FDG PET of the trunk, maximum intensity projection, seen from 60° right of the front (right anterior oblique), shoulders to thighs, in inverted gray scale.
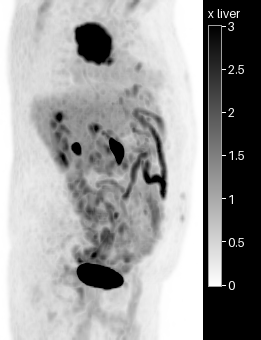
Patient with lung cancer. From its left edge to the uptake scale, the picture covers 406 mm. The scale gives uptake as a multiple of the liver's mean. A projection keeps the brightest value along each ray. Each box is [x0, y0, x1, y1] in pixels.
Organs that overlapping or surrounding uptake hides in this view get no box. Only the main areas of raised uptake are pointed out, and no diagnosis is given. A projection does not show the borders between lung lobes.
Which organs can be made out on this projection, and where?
Visible uptake, head to foot:
Heart: [81, 54, 165, 100]; peak uptake 1.1 times the liver's mean
Liver: [27, 79, 147, 178]; projected value about 1.1 x the liver's mean
Right kidney: [41, 107, 79, 173]; peak above 3 times the liver's mean, the top of the scale
Left kidney: [78, 114, 134, 175]; peak above 3 times the liver's mean, the top of the scale
Urinary bladder: [74, 259, 125, 290]; peak above 3 times the liver's mean, the top of the scale
An area of increased uptake lies in the chest, left of the midline, covering [73, 22, 115, 67]; peak above 3 times the liver's mean, the top of the scale.
Further increased uptake at [142, 127, 167, 198], [129, 152, 148, 183], [89, 247, 105, 260], [101, 232, 114, 245], [122, 187, 132, 198] and [85, 207, 96, 215] (highest among them: peak above 3 times the liver's mean, the top of the scale) lies outside the named organs, though on this projection it may overlap them.